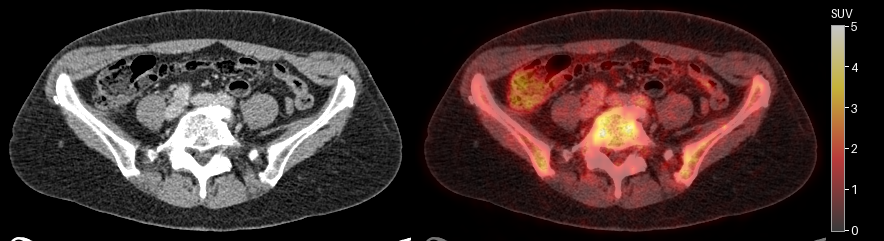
FDG PET/CT, transverse slice; CT on the left, PET fused with CT on the right.
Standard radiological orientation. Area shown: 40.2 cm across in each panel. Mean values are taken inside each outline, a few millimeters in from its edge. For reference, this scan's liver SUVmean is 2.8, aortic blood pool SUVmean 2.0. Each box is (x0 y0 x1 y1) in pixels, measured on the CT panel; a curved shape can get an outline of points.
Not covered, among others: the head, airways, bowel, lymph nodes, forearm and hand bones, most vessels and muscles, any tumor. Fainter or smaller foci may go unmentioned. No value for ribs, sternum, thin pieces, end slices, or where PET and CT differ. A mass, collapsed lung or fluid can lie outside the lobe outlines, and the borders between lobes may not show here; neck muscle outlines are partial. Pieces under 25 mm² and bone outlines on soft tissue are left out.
Lower abdomen, at the iliac crests.
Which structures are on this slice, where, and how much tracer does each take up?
Structures:
Left iliac artery: (217 94 236 106)
Right iliac artery: (173 84 190 100)
Left common iliac vein: (191 94 222 106); SUVmean 1.6, below the liver
Right common iliac vein: (165 101 182 119)
Left deep back muscles: (210 171 259 205); SUVmean 0.8
Right deep back muscles: (140 164 198 205); SUVmean 0.9
Left gluteus medius: outline 342,109 349,112 349,119 341,133 312,156 288,166 288,160 297,147; SUVmean 0.8
Right gluteus medius: outline 63,112 81,121 101,138 112,157 106,159 74,136 63,122; SUVmean 1.0
Left psoas: (240 94 276 125); SUVmean 1.1
Left iliacus: outline 328,98 326,105 309,123 284,139 277,139 288,124 318,112
Right psoas: (136 95 165 126); SUVmean 1.1
Right iliacus: (100 115 127 136)
Left ilium: outline 340,74 346,74 353,81 352,105 337,111 290,152 275,185 271,187 262,182 259,174 270,163 268,149 309,126 327,110; SUVmean 2.1
Right ilium: outline 62,72 70,77 73,91 85,110 117,137 133,144 133,163 139,172 136,176 126,177 105,141 87,123 54,100 57,78; SUVmean 2.0
Sacrum: (148 149 156 160) and (248 149 258 159)
Vertebra: outline 211,107 224,109 225,113 216,117 239,145 222,142 204,150 189,145 182,147 182,151 200,167 207,166 216,157 229,167 229,170 206,177 205,193 200,196 199,178 189,168 176,168 179,155 171,157 157,149 173,136 183,117 203,109 209,111; SUVmean 3.0